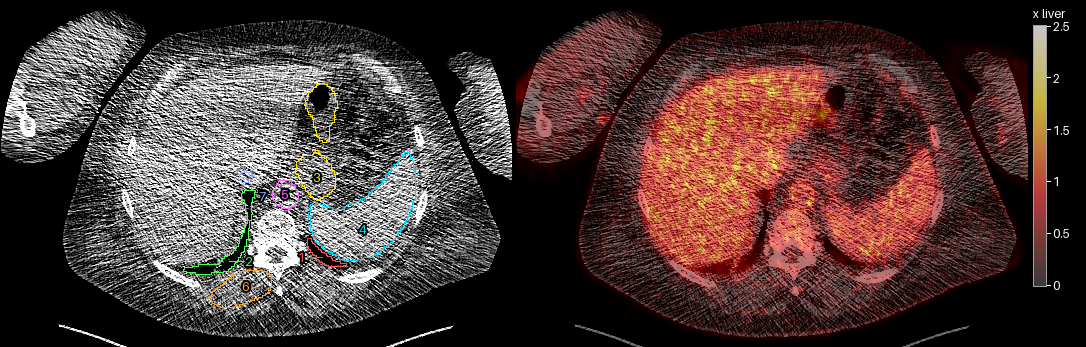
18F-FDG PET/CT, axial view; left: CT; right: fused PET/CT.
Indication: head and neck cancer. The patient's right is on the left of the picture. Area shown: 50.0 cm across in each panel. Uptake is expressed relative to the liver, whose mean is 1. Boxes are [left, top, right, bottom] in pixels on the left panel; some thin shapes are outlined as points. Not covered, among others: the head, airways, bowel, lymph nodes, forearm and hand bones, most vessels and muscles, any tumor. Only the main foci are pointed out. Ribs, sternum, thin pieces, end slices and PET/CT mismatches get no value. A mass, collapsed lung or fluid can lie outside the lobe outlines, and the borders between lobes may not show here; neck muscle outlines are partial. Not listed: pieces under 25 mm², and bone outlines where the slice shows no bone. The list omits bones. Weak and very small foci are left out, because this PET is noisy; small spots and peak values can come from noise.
Lower chest and upper abdomen.
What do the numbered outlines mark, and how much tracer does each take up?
1: left lower lobe
2: right lower lobe
3: stomach, mean uptake 0.5 times the liver's
4: spleen, mean uptake 0.9 times the liver's
5: aorta, mean uptake 0.9 times the liver's
6: right deep back muscles, mean uptake 0.3 times the liver's
7: inferior vena cava
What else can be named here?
Liver: [132, 66, 326, 265]; here 1.1 times the whole liver's mean
Left deep back muscles: [285, 268, 336, 306]; mean uptake 0.3 times the liver's